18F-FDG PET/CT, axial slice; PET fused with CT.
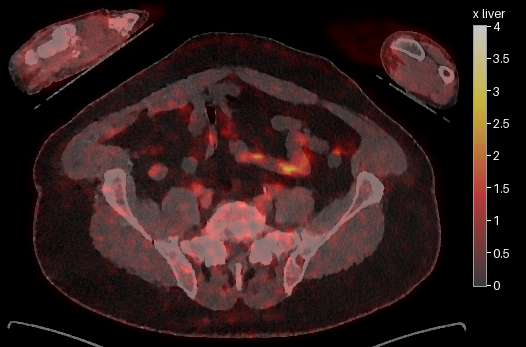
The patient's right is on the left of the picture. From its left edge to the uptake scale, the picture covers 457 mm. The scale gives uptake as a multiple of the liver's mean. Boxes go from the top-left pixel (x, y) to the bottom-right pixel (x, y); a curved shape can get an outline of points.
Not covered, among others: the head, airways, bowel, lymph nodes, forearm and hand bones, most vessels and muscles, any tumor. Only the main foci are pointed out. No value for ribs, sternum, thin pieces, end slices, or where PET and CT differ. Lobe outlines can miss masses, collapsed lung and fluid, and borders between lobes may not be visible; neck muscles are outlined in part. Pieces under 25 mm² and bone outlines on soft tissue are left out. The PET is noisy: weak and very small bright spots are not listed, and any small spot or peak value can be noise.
Pelvis.
[{"structure": "left iliac artery", "location": "(263, 183) to (278, 196)"}, {"structure": "right iliac artery", "location": "(194, 185) to (204, 195)"}, {"structure": "left iliac vein", "location": "(253, 194) to (272, 210)"}, {"structure": "right iliac vein", "location": "(200, 194) to (212, 207)"}, {"structure": "left deep back muscles", "location": "(246, 268) to (281, 306)", "uptake": "mean uptake 0.4 times the liver's"}, {"structure": "right deep back muscles", "location": "(200, 267) to (233, 307)", "uptake": "mean uptake 0.4 times the liver's"}, {"structure": "left gluteus medius", "location": "(308, 205) to (381, 276)", "uptake": "mean uptake 0.3 times the liver's"}, {"structure": "right gluteus medius", "location": "(89, 202) to (173, 283)", "uptake": "mean uptake 0.4 times the liver's"}, {"structure": "left iliopsoas", "location": "(274, 179) to (355, 232)", "uptake": "mean uptake 0.3 times the liver's"}, {"structure": "right iliopsoas", "location": "(126, 183) to (198, 238)", "uptake": "mean uptake 0.3 times the liver's"}, {"structure": "left ilium", "location": "outline (361, 170) (374, 173) (382, 181) (382, 197) (341, 224) (317, 247) (308, 259) (302, 280) (287, 295) (283, 284) (287, 259) (297, 251) (304, 233) (323, 235) (343, 217) (355, 198)", "uptake": "mean uptake 0.5 times the liver's"}, {"structure": "right ilium", "location": "outline (112, 167) (125, 170) (128, 208) (145, 231) (158, 241) (176, 238) (180, 254) (191, 265) (196, 279) (194, 298) (188, 297) (178, 286) (171, 265) (154, 244) (106, 201) (103, 192) (105, 173)", "uptake": "mean uptake 0.6 times the liver's"}, {"structure": "sacrum", "location": "(180, 230) to (300, 261)", "uptake": "mean uptake 0.6 times the liver's"}, {"structure": "vertebra", "location": "(208, 202) to (263, 231) and (251, 255) to (268, 264) and (211, 258) to (223, 264) and (235, 265) to (240, 289)", "uptake": "mean uptake 0.9 times the liver's"}]
There is increased uptake outside the named organs at (283, 166) to (296, 172) (peak uptake 2.8 times the liver's mean).